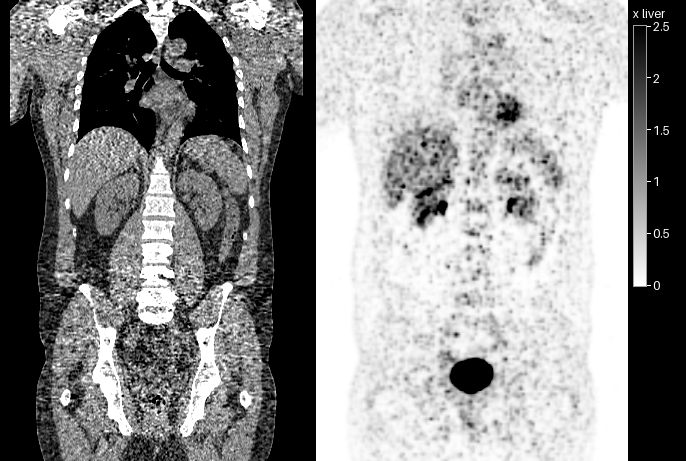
[18F]FDG PET/CT, coronal slice; left: CT; right: PET, darker meaning more uptake.
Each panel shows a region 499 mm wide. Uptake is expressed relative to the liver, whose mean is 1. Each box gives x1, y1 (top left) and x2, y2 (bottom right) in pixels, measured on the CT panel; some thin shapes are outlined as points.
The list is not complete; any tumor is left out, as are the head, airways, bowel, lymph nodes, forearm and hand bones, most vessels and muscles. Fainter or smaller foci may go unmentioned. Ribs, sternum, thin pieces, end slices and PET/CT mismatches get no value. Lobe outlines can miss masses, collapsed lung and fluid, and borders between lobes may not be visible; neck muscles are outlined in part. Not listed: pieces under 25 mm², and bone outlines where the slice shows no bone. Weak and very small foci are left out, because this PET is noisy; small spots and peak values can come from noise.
The plane lies in the middle of the trunk.
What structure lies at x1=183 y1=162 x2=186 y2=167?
Left adrenal.
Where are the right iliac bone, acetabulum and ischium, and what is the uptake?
Outline 82,284 88,285 100,320 105,326 114,328 111,360 120,386 121,412 131,430 128,435 122,434 119,431 118,423 114,419 108,418 108,402 99,386 93,380 100,341 96,323 94,322 92,306 79,289; about 0.4 x liver.
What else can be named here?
Left iliac bone, acetabulum and ischium: outline 225,282 231,285 231,290 229,291 229,298 221,310 217,328 213,334 213,363 217,367 219,381 217,385 213,386 203,402 201,419 195,421 189,434 182,435 180,424 188,415 188,410 190,409 191,386 200,363 197,328 207,328 218,314 221,287; about 0.4 x liver
Left scapula: x1=230 y1=0 x2=266 y2=28; about 0.4 x liver
Left psoas muscle: x1=173 y1=202 x2=201 y2=296; about 0.1 x liver
Right adrenal: x1=133 y1=161 x2=139 y2=170
Right ribs: outline 131,0 140,0 140,2 136,5 129,6 125,11 113,17 117,10 126,6 and x1=144 y1=13 x2=148 y2=18 and x1=90 y1=35 x2=95 y2=43 and x1=82 y1=57 x2=85 y2=63 and x1=77 y1=72 x2=82 y2=79 and x1=75 y1=86 x2=79 y2=93 and x1=74 y1=101 x2=79 y2=109 and x1=73 y1=119 x2=78 y2=131 and x1=68 y1=143 x2=73 y2=156 and x1=65 y1=168 x2=67 y2=179 and x1=65 y1=199 x2=68 y2=207 and x1=73 y1=228 x2=75 y2=236
Right gluteus maximus: x1=56 y1=413 x2=86 y2=460 and x1=54 y1=360 x2=58 y2=374; about 0.2 x liver
Left atrium: x1=146 y1=86 x2=174 y2=106; about 0.9 x liver
Middle lobe of the right lung: x1=82 y1=85 x2=125 y2=99
Lower lobe of the left lung: x1=182 y1=92 x2=240 y2=145; about 0.5 x liver
Lower lobe of the right lung: x1=77 y1=92 x2=153 y2=151 and x1=144 y1=82 x2=151 y2=91; about 0.4 x liver
Sacrum: x1=138 y1=312 x2=172 y2=324; about 0.4 x liver
Left gluteus minimus: x1=220 y1=354 x2=231 y2=378
Right scapula: x1=48 y1=0 x2=82 y2=34; about 0.5 x liver
Left humerus: x1=257 y1=0 x2=271 y2=14
Left ribs: outline 179,0 189,0 200,10 204,10 208,16 208,19 202,17 193,6 180,3 178,2 and x1=223 y1=37 x2=228 y2=46 and x1=233 y1=57 x2=237 y2=63 and x1=236 y1=70 x2=241 y2=77 and x1=237 y1=82 x2=242 y2=90 and x1=238 y1=97 x2=243 y2=106 and x1=238 y1=116 x2=243 y2=128 and x1=242 y1=138 x2=246 y2=151 and x1=247 y1=165 x2=250 y2=178 and x1=249 y1=196 x2=253 y2=207 and x1=243 y1=233 x2=246 y2=238
Upper lobe of the left lung: x1=168 y1=13 x2=237 y2=112; about 0.3 x liver
Aorta: x1=165 y1=121 x2=182 y2=157 and x1=172 y1=41 x2=186 y2=58; about 0.8 x liver
Right iliopsoas muscle: x1=92 y1=208 x2=142 y2=324; about 0.1 x liver
Right kidney: x1=94 y1=174 x2=139 y2=236; about 1.5 x liver
Right femur: x1=60 y1=389 x2=69 y2=406
Upper lobe of the right lung: x1=82 y1=13 x2=154 y2=93; about 0.3 x liver
Left gluteus maximus: x1=224 y1=416 x2=254 y2=460 and x1=253 y1=376 x2=258 y2=387; about 0.2 x liver
Spleen: x1=185 y1=136 x2=246 y2=195; about 0.8 x liver
Left iliopsoas muscle: x1=195 y1=294 x2=217 y2=322; about 0.1 x liver
Right gluteus medius: x1=55 y1=294 x2=89 y2=385; about 0.3 x liver
Left kidney: x1=178 y1=170 x2=221 y2=232; about 1.0 x liver
Right humerus: x1=46 y1=7 x2=51 y2=15
Left femur: x1=240 y1=391 x2=250 y2=407
Pulmonary artery: x1=175 y1=60 x2=189 y2=72; about 0.6 x liver
Liver: x1=68 y1=129 x2=139 y2=219; mean uptake on this slice 1.1 times the whole liver's mean
Right gluteus minimus: x1=80 y1=335 x2=97 y2=382; about 0.1 x liver
Vertebrae (parts of 10 levels): x1=146 y1=0 x2=172 y2=15 and x1=150 y1=18 x2=168 y2=31 and x1=155 y1=34 x2=166 y2=46 and x1=153 y1=157 x2=167 y2=172 and x1=147 y1=176 x2=171 y2=192 and x1=143 y1=198 x2=173 y2=216 and x1=141 y1=221 x2=173 y2=239 and x1=143 y1=243 x2=171 y2=261 and x1=140 y1=266 x2=173 y2=284 and x1=136 y1=288 x2=175 y2=308; about 0.7 x liver
Left gluteus medius: x1=221 y1=294 x2=259 y2=388; about 0.3 x liver
On PET there is increased uptake at x1=191 y1=179 x2=195 y2=182, x1=191 y1=198 x2=201 y2=211 and x1=204 y1=209 x2=205 y2=214, in or next to the left kidney (highest among them: peak above the display maximum of 2.5 x liver). Increased uptake in or close to the right kidney lies at x1=99 y1=187 x2=116 y2=198, x1=101 y1=200 x2=131 y2=223 and x1=126 y1=179 x2=134 y2=183; highest among them: peak above the display maximum of 2.5 x liver.
Further areas of uptake in the abdomen or pelvis: x1=133 y1=359 x2=176 y2=393; peak above the display maximum of 2.5 x liver.